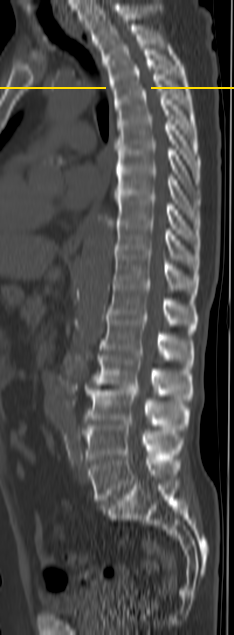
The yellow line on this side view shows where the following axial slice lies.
The slice is at T4.
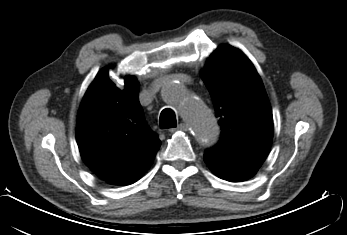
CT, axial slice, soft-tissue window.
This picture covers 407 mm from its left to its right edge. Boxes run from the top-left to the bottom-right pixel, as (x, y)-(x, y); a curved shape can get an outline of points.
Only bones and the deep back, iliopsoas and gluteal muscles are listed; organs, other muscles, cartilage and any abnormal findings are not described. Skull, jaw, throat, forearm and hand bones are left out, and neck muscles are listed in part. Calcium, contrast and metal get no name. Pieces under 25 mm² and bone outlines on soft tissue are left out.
Labeled structures:
T4 vertebra: (164, 132)-(194, 160) and outline (163, 167) (179, 172) (194, 167) (197, 171) (187, 176) (181, 182) (178, 190) (173, 179) (162, 170)
Part of T5: (164, 165)-(172, 168)
Left 2nd rib: (234, 41)-(261, 74)
Left 3rd rib: (273, 110)-(279, 133)
Left 4th rib: (267, 147)-(278, 168)
Left 5th rib: (206, 172)-(264, 191)
Right 2nd rib: (80, 67)-(97, 95)
Right 3rd rib: (71, 140)-(78, 162)
Right 4th rib: (81, 172)-(93, 185)
Right 5th rib: outline (159, 162) (159, 166) (145, 188) (121, 197) (108, 196) (111, 189) (130, 186) (143, 178)
Sternum: (143, 36)-(199, 70)
Left scapula: outline (300, 121) (307, 123) (308, 127) (297, 139) (294, 156) (285, 169) (271, 182) (268, 189) (269, 194) (265, 198) (260, 198) (267, 190) (270, 179) (286, 165) (293, 155) (295, 127)
Right scapula: outline (48, 134) (54, 137) (54, 151) (63, 171) (92, 197) (105, 200) (105, 202) (93, 203) (83, 190) (62, 173) (54, 154) (42, 146) (42, 140)
Left deep back muscles: (183, 177)-(212, 197)
Right deep back muscles: (148, 176)-(174, 197)